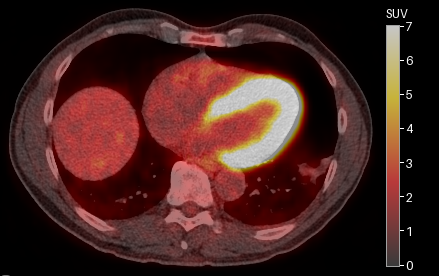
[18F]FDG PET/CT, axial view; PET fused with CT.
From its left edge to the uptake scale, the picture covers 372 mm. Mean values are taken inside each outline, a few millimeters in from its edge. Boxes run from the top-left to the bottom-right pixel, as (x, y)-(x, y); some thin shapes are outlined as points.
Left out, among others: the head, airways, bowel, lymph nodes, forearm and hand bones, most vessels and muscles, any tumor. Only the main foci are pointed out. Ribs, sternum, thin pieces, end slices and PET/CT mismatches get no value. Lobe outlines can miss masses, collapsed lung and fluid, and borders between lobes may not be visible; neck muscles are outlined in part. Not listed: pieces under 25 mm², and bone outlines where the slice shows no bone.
Lower chest and upper abdomen.
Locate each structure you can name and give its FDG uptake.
Anatomy and uptake:
Liver: (53, 87)-(137, 179); SUVmean 2.2
Left lower lobe: (277, 127)-(336, 155); SUVmean 0.5
Right lower lobe: outline (135, 107) (139, 107) (149, 137) (179, 159) (172, 164) (168, 188) (156, 205) (128, 219) (101, 219) (73, 199) (56, 165) (55, 153) (63, 168) (81, 180) (100, 181) (114, 175) (129, 162) (137, 148) (140, 126); SUVmean 1.0
Right middle lobe: (55, 35)-(194, 108); SUVmean 0.5
Left upper lobe: outline (264, 43) (296, 47) (313, 58) (333, 92) (336, 137) (319, 126) (312, 126) (299, 137) (287, 140) (297, 128) (303, 112) (317, 113) (320, 107) (303, 99) (300, 89) (291, 80) (266, 66) (257, 68) (227, 62) (207, 51) (207, 47) (236, 49); SUVmean 0.3
Myocardium: outline (263, 73) (286, 78) (299, 89) (303, 100) (302, 115) (294, 131) (278, 149) (258, 161) (241, 163) (229, 155) (245, 155) (268, 146) (289, 123) (295, 111) (291, 90) (279, 83) (263, 82) (231, 105) (211, 115) (206, 112) (212, 103) (231, 90); above SUV 7, the top of the scale
Left atrium: (187, 126)-(228, 154); SUVmean 2.2
Right atrium: (143, 75)-(202, 143); SUVmean 1.8
Left ventricle: (207, 83)-(294, 154); SUVmean 5.0
Right ventricle: (177, 56)-(262, 112); SUVmean 2.5
Aorta: (215, 169)-(246, 200); SUVmean 1.8
Left deep back muscles: (192, 227)-(248, 252); SUVmean 0.8
Right deep back muscles: (126, 223)-(180, 249); SUVmean 0.7
Sternum: (179, 31)-(223, 45)
Vertebrae (parts of three levels): (173, 161)-(185, 169) and (167, 170)-(211, 206) and (164, 212)-(220, 232) and (181, 241)-(186, 248); SUVmean 1.6
Right ribs: (55, 56)-(69, 79) and (44, 100)-(52, 125) and (47, 149)-(57, 179) and (76, 209)-(114, 229)
Left ribs: (323, 64)-(336, 86) and (338, 109)-(345, 132) and (323, 161)-(336, 192) and (253, 226)-(293, 239)